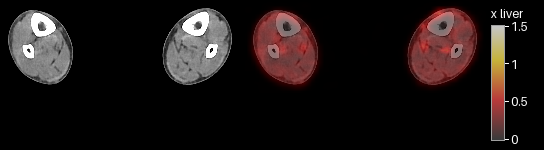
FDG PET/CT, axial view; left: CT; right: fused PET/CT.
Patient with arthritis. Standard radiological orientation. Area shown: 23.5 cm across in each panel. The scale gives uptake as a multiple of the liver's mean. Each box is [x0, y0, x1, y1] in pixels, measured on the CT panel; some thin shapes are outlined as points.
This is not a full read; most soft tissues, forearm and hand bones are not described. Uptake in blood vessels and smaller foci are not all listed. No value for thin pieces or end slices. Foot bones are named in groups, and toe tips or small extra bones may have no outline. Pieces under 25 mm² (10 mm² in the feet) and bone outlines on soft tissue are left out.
The slice passes through the lower legs.
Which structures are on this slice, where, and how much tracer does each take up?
Left fibula: [207, 43, 218, 57]. The right fibula is at [22, 44, 34, 58]. Left tibia [183, 10, 209, 35]: mean uptake 0.1 times the liver's. Right tibia [30, 12, 55, 35]: mean uptake 0.1 times the liver's.